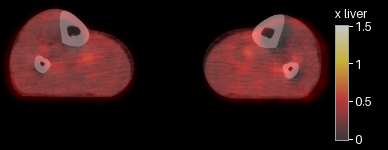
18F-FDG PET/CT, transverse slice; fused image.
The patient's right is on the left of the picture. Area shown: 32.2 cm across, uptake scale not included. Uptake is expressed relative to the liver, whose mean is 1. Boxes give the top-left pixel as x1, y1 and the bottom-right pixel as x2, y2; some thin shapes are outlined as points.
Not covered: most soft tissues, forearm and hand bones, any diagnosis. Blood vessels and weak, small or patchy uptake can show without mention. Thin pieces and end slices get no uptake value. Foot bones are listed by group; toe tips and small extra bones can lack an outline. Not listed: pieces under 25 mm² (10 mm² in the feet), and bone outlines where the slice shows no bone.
Lower legs.
Left fibula: x1=283 y1=62 x2=298 y2=78. Right fibula: x1=34 y1=56 x2=49 y2=72. The left tibia is at x1=252 y1=14 x2=284 y2=48, mean uptake 0.2 times the liver's. Right tibia x1=60 y1=11 x2=88 y2=46: mean uptake 0.1 times the liver's.